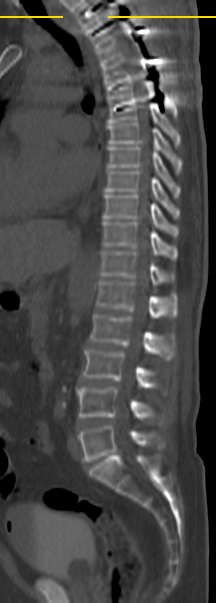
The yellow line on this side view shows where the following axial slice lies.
The line crosses the T1 vertebral body.
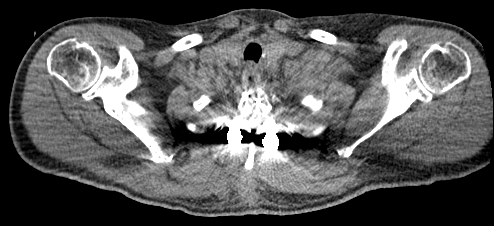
CT, axial slice, soft-tissue window.
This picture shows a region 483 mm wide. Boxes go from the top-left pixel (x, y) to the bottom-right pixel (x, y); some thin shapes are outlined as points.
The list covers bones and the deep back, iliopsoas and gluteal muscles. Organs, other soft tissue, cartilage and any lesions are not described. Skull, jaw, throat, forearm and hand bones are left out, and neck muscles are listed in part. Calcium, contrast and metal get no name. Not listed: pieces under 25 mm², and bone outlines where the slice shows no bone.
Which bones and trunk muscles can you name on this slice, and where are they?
T1 at (237, 88) to (271, 113). Part of T2: (232, 106) to (273, 133). The left clavicle is at (310, 30) to (338, 44). Right clavicle: (171, 34) to (202, 51). The left humerus is at (418, 43) to (470, 93). Right humerus at (47, 39) to (101, 91). Left scapula at outline (397, 40) (406, 43) (398, 56) (397, 67) (403, 71) (414, 68) (422, 84) (432, 92) (432, 97) (425, 103) (415, 100) (404, 112) (358, 144) (348, 156) (341, 156) (339, 150) (349, 147) (370, 131) (382, 116) (380, 103) (387, 93) (382, 82) (382, 66) (389, 47). Right scapula: outline (118, 46) (129, 51) (136, 66) (136, 83) (126, 92) (125, 100) (138, 101) (154, 115) (149, 134) (157, 139) (162, 153) (170, 156) (165, 162) (146, 156) (144, 145) (105, 110) (100, 98) (87, 100) (82, 95) (97, 80) (103, 67) (113, 68) (119, 63). Left paraspinal muscles: (259, 159) to (289, 184). The right paraspinal muscles are at (206, 150) to (253, 192). Right ribs: (194, 96) to (210, 109) and (188, 118) to (219, 131). Left ribs: (302, 96) to (321, 109) and (284, 121) to (324, 135).